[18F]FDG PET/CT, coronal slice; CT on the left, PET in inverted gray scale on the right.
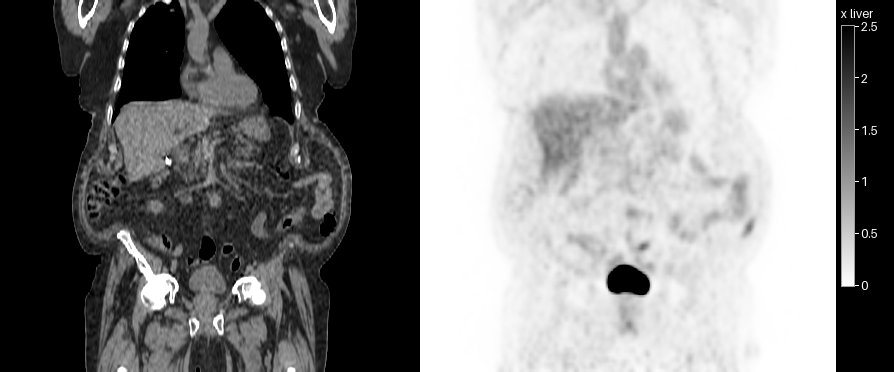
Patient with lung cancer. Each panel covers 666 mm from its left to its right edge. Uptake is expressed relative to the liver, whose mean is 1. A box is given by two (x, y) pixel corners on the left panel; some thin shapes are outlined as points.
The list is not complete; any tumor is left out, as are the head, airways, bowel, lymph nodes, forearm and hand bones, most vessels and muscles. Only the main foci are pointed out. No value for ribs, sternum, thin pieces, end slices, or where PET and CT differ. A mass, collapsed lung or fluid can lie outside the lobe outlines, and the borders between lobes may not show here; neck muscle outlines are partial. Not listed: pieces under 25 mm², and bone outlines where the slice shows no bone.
The plane lies in the front part of the trunk.
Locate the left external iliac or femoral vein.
At (245, 269)-(249, 274).
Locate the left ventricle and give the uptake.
At (230, 78)-(254, 102); mean uptake 0.6 times the liver's.
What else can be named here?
Pulmonary artery: (213, 50)-(230, 65); mean uptake 0.7 times the liver's
Right iliac artery: (169, 256)-(176, 262)
Left acetabulum and superior pubic ramus: (232, 275)-(258, 299); mean uptake 0.2 times the liver's
Right humerus: (78, 0)-(97, 27); mean uptake 0.3 times the liver's
Right atrium: (178, 63)-(200, 99); mean uptake 0.6 times the liver's
Left iliac or femoral artery: (247, 266)-(252, 271)
Myocardium: (221, 72)-(259, 108); mean uptake 0.4 times the liver's
Right ventricle: (199, 63)-(233, 108); mean uptake 0.7 times the liver's
Right pubic bone: (189, 319)-(198, 337)
Liver: (115, 100)-(223, 180); here 1.0 times the whole liver's mean
Right ribs: (161, 0)-(170, 2) and (139, 6)-(144, 15) and (128, 22)-(133, 30) and (123, 41)-(127, 49) and (119, 59)-(123, 68) and (114, 78)-(119, 90) and (108, 106)-(111, 121)
Pancreas: (187, 134)-(213, 180) and (232, 128)-(248, 143); mean uptake 0.5 times the liver's
Right middle lobe: (118, 47)-(182, 105); mean uptake 0.2 times the liver's
Right femur: (141, 281)-(165, 308) and (118, 366)-(125, 371); mean uptake 0.1 times the liver's
Portal and splenic vein: (205, 138)-(224, 155) and (179, 125)-(184, 127)
Left upper lobe: (214, 0)-(290, 121); mean uptake 0.1 times the liver's
Left pubic bone: (214, 309)-(223, 333)
Left iliopsoas: (254, 253)-(282, 321); mean uptake 0.3 times the liver's
Stomach: (238, 119)-(270, 140); mean uptake 0.6 times the liver's
Urinary bladder: (190, 269)-(225, 293); peak over 2.5 x liver, where the scale ends
Left humerus: (313, 0)-(335, 33); mean uptake 0.3 times the liver's
Right iliopsoas: (138, 247)-(166, 274) and (132, 306)-(143, 330); mean uptake 0.3 times the liver's
Right ilium and acetabulum: outline (119, 231) (128, 231) (134, 249) (143, 256) (153, 275) (170, 275) (171, 278) (177, 281) (178, 290) (172, 302) (170, 302) (168, 293) (163, 293) (160, 287) (154, 287) (154, 284) (149, 283) (147, 280) (144, 272) (140, 271) (135, 256) (129, 252) (123, 241) (117, 237); mean uptake 0.3 times the liver's
Right lower lobe: (114, 106)-(118, 118)
Left lower lobe: (278, 94)-(289, 105)
Left ribs: (266, 9)-(271, 18) and (276, 22)-(281, 30) and (281, 38)-(286, 49) and (285, 59)-(289, 68) and (290, 75)-(295, 90) and (296, 103)-(300, 118)
Right upper lobe: (129, 3)-(184, 55); mean uptake 0.2 times the liver's
Right iliac vein: (170, 263)-(176, 271)
Right kidney: (147, 200)-(163, 212)
Aorta: (187, 19)-(208, 62); mean uptake 0.8 times the liver's
Left femur: (251, 288)-(265, 305) and (287, 366)-(295, 371)